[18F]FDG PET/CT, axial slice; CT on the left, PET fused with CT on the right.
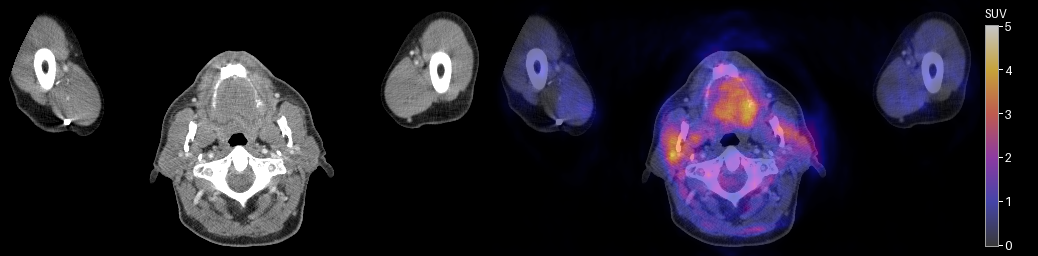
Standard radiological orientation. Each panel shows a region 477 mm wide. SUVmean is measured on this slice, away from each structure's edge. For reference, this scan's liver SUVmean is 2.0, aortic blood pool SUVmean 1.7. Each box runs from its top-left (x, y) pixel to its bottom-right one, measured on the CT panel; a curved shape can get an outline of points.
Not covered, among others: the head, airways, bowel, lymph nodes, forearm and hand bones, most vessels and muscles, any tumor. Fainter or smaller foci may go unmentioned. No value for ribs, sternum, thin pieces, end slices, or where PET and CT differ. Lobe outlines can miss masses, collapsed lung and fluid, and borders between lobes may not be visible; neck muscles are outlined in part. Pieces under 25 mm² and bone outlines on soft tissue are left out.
Level of the upper cervical spine.
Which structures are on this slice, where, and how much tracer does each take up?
Structures:
Left humerus: (430, 51) to (450, 93); SUVmean 0.8
Right humerus: (34, 48) to (55, 90); SUVmean 0.8
Cervical vertebrae (parts of two levels): outline (238, 146) (255, 158) (280, 159) (285, 167) (285, 172) (270, 175) (243, 203) (221, 191) (221, 186) (209, 178) (193, 174) (198, 164) (225, 158) and (233, 156) to (246, 169); SUVmean 1.7
A focus of increased uptake lies at the level of the upper neck, over 4 cm in front of the spine, near the midline, at (222, 78) to (265, 125); peak SUV 4.1 in this picture. A focus of increased uptake lies at the level of the upper neck, far right of the midline, at (174, 133) to (194, 163); peak SUV 4.1 in this picture. A focus of increased uptake lies at the level of the upper neck, far left of the midline, at (285, 126) to (298, 136); peak SUV 3.0 in this picture.